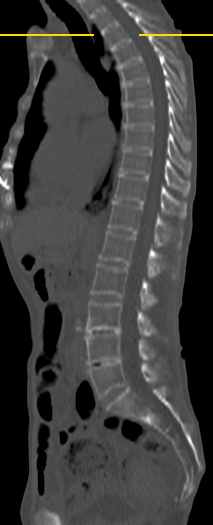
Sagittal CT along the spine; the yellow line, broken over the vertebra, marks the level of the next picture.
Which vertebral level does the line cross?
The slice is at T4.
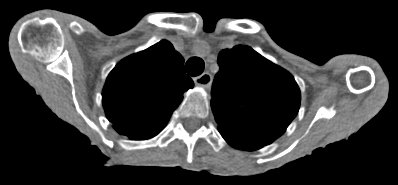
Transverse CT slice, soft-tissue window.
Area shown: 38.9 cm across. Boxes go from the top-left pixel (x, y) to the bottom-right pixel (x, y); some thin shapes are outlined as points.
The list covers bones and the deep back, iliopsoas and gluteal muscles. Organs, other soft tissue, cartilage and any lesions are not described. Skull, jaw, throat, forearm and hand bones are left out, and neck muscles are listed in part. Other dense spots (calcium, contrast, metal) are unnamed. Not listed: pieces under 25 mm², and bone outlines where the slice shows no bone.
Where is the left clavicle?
At (228, 20) to (260, 32).
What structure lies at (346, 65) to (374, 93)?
Left humerus.
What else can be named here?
Right scapula: outline (64, 50) (72, 63) (78, 106) (91, 121) (105, 128) (102, 133) (112, 142) (111, 145) (77, 110) (69, 81) (47, 68) (47, 64) and (70, 22) to (83, 33)
Part of T5: (158, 124) to (187, 146) and (194, 127) to (221, 151)
Right clavicle: (146, 14) to (197, 31)
Left rib 2: (295, 76) to (304, 91)
Right rib 2: (101, 62) to (114, 78)
Right rib 4: (100, 116) to (108, 128)
Left rib 5: (257, 144) to (276, 155) and (212, 127) to (225, 145)
Right rib 1: (135, 38) to (159, 51)
Left rib 1: (254, 47) to (276, 63)
Left scapula: outline (332, 105) (334, 105) (334, 108) (335, 109) (334, 113) (330, 117) (324, 117) (323, 118) (320, 118) (316, 120) (307, 130) (307, 133) (304, 136) (303, 136) (290, 150) (280, 155) (275, 159) (272, 159) (271, 160) (268, 160) (267, 161) (265, 160) (264, 161) (259, 161) (258, 160) (260, 158) (264, 158) (266, 159) (267, 158) (273, 157) (275, 155) (279, 154) (287, 148) (288, 148) (297, 139) (299, 138) (299, 136) (302, 136) (306, 132) (309, 125) (314, 118) (316, 113) (322, 106) (331, 106)
Left rib 3: (299, 107) to (304, 118)
Right humerus: (18, 18) to (63, 62)
Left paraspinal muscles: (195, 142) to (216, 158)
Left rib 4: (286, 122) to (294, 134)
T4: (178, 89) to (208, 117) and (183, 135) to (201, 161)
Right rib 5: outline (173, 119) (171, 130) (154, 146) (129, 149) (120, 143) (151, 139)
Right rib 3: (97, 93) to (100, 104)
Right paraspinal muscles: (162, 141) to (185, 158)